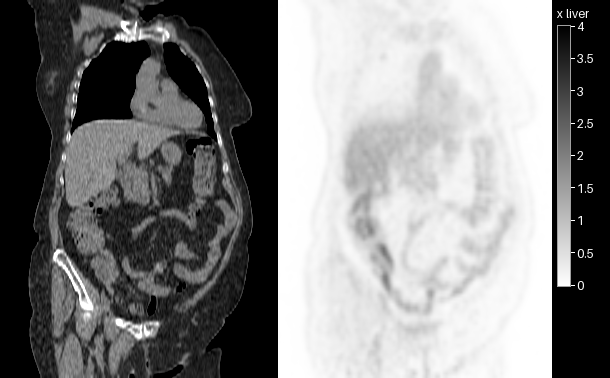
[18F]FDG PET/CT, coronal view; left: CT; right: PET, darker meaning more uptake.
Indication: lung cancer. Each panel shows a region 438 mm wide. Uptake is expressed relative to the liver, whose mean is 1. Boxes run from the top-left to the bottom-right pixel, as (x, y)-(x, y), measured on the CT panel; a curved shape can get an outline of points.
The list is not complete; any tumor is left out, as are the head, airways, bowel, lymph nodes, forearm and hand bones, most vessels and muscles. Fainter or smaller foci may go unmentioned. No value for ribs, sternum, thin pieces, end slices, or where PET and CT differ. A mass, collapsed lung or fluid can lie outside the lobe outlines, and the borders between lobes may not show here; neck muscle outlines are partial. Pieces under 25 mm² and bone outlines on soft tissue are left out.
The plane lies in the front part of the trunk.
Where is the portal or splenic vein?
Outline (117, 156) (125, 156) (125, 161) (128, 162) (129, 166) (135, 166) (136, 169) (141, 169) (142, 172) (148, 172) (148, 174) (144, 174) (143, 177) (133, 177) (132, 174) (129, 174) (120, 165) (120, 162) (117, 161).
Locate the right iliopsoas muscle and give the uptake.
Outline (75, 269) (78, 269) (96, 287) (97, 293) (102, 300) (99, 308) (94, 305) (89, 294) (86, 293) (84, 284) and (79, 322)-(94, 340); about 0.4 x liver.
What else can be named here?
Left pubic bone near the pubic tubercle: (144, 322)-(157, 336)
Heart muscle: (169, 100)-(202, 130)
Middle lobe of the right lung: (77, 78)-(135, 118); about 0.3 x liver
Right external iliac or femoral artery: (101, 291)-(104, 302)
Right ribs: (100, 44)-(104, 52) and (85, 59)-(89, 65) and (78, 72)-(82, 77) and (75, 81)-(78, 90) and (73, 94)-(76, 102) and (71, 109)-(74, 118) and (67, 131)-(69, 143) and (62, 153)-(64, 161) and (60, 178)-(63, 183)
Left ribs: (196, 66)-(200, 71) and (204, 78)-(208, 86) and (209, 97)-(212, 105) and (212, 116)-(216, 124) and (217, 134)-(221, 146) and (223, 162)-(227, 171)
Upper lobe of the right lung: (83, 41)-(149, 83); about 0.2 x liver
Aorta: (136, 59)-(159, 102); about 0.8 x liver
Lower lobe of the right lung: (72, 106)-(125, 130); about 0.5 x liver
Right atrium: (130, 91)-(150, 121); about 0.7 x liver
Right clavicle: (122, 22)-(136, 36); about 0.5 x liver
Right gluteus medius: (51, 269)-(63, 321); about 0.3 x liver
Right external iliac or femoral vein: (103, 300)-(109, 311)
Sternum: (136, 28)-(165, 40)
Right ventricle: (149, 87)-(180, 127); about 0.7 x liver
Right pubis: (116, 319)-(141, 336); about 0.8 x liver
Pancreas: (130, 175)-(148, 202) and (160, 166)-(171, 183); about 0.6 x liver
Stomach with its contents: (162, 144)-(181, 165); about 0.7 x liver
Right femur: (83, 309)-(90, 321)
Right iliac bone and acetabulum: outline (56, 250) (63, 250) (69, 259) (70, 265) (83, 284) (92, 308) (84, 308) (79, 302) (78, 291) (75, 290) (69, 275) (61, 265) (58, 265) (57, 261) (54, 261) (53, 256); about 0.5 x liver
Liver: (65, 119)-(179, 205); here 1.0 times the whole liver's mean
Right gluteus minimus: (61, 269)-(74, 318); about 0.3 x liver
Upper lobe of the left lung: outline (163, 44) (175, 44) (178, 52) (182, 53) (195, 66) (206, 87) (206, 99) (209, 103) (212, 130) (215, 136) (207, 133) (207, 119) (199, 103) (192, 99) (188, 93) (185, 93) (184, 90) (181, 90) (177, 81) (167, 71); about 0.2 x liver
Pulmonary artery: (160, 78)-(174, 86)
Left ventricle: (178, 103)-(198, 127); about 0.5 x liver